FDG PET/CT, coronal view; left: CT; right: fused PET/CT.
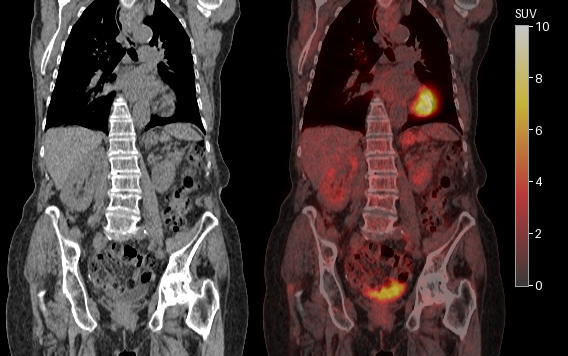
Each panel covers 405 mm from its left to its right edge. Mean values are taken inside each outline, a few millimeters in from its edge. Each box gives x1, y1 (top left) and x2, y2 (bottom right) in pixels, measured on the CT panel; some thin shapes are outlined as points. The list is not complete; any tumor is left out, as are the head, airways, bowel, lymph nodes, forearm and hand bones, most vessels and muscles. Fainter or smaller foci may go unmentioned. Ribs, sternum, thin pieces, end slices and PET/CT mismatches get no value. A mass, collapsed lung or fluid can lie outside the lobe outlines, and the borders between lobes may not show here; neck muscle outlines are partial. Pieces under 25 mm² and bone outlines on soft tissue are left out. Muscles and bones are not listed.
The plane lies in the middle of the trunk.
On this slice:
Urinary bladder: x1=114 y1=287 x2=147 y2=301; peak SUV 7.5 in this picture
Left kidney: x1=151 y1=161 x2=175 y2=190; SUVmean about 2.3, above the liver
Right kidney: x1=59 y1=148 x2=103 y2=211; SUVmean about 2.1, above the liver
Liver: x1=44 y1=127 x2=101 y2=188; SUVmean about 1.7
Left lower lobe: outline 181,105 197,109 204,132 199,126 190,121 170,121 169,123 146,128 155,114 160,118 170,118 180,110; SUVmean about 0.6, well below the liver
Right lower lobe: x1=45 y1=66 x2=114 y2=132; SUVmean about 0.5, well below the liver
Left upper lobe: x1=144 y1=0 x2=197 y2=108; SUVmean about 0.5, well below the liver
Right upper lobe: x1=59 y1=0 x2=118 y2=68; SUVmean about 0.4, well below the liver
Pancreas: x1=166 y1=150 x2=184 y2=164
Spleen: x1=165 y1=124 x2=200 y2=140; SUVmean about 1.6, similar to the liver
Stomach: x1=146 y1=131 x2=170 y2=143
Myocardium: x1=156 y1=94 x2=175 y2=113; peak SUV 8.6 in this picture
Left atrium: x1=119 y1=71 x2=156 y2=96; SUVmean about 1.3, below the liver
Aorta: x1=132 y1=101 x2=149 y2=128 and x1=134 y1=26 x2=151 y2=40; SUVmean about 1.1, below the liver
Left iliac artery: outline 144,225 146,227 149,227 156,241 161,242 161,246 159,246 154,239 149,237 147,233 144,233
Left iliac vein: x1=134 y1=229 x2=143 y2=239 and x1=155 y1=247 x2=163 y2=258
Right iliac vein: x1=93 y1=232 x2=101 y2=244
Portal and splenic vein: x1=163 y1=146 x2=168 y2=149
Pulmonary artery: x1=139 y1=47 x2=154 y2=61; SUVmean about 1.1, below the liver